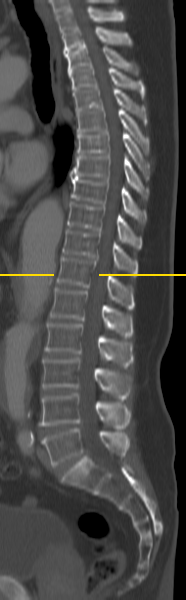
Sagittal CT along the spine; the yellow line, broken over the vertebra, marks the level of the next picture.
The line crosses the T12 vertebral body.
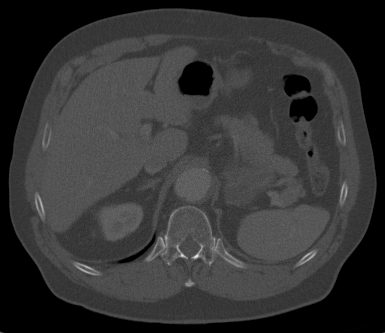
Axial CT, bone window.
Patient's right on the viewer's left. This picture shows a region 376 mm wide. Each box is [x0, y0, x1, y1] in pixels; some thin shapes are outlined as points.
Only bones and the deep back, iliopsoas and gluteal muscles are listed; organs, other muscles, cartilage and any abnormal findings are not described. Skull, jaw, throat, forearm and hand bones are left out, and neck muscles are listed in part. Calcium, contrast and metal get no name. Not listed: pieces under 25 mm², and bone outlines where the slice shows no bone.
Structures:
Part of T11: [186, 278, 194, 287]
T12 vertebra: [162, 206, 214, 265]
Left 9th rib: [338, 124, 345, 145]
Left 10th rib: [339, 181, 346, 206]
Left 11th rib: [293, 251, 315, 267]
Left 12th rib: [215, 239, 243, 267]
Right 9th rib: [42, 124, 51, 150]
Right 10th rib: [35, 194, 44, 220]
Right 11th rib: [73, 263, 101, 274]
Right 12th rib: [146, 237, 165, 260]
Left deep back muscles: [196, 263, 278, 297]
Right deep back muscles: [105, 263, 183, 297]